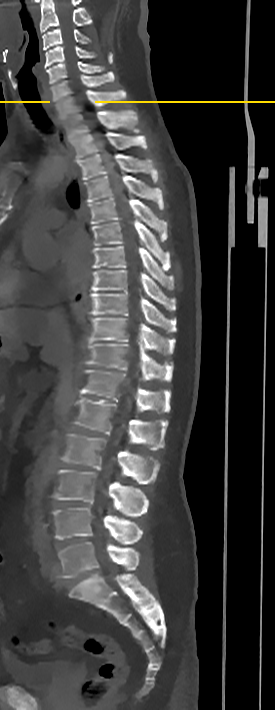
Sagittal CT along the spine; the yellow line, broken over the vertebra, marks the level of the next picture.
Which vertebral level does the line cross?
The slice is at C7.
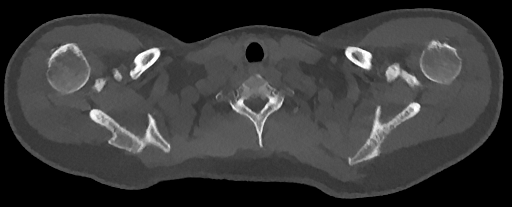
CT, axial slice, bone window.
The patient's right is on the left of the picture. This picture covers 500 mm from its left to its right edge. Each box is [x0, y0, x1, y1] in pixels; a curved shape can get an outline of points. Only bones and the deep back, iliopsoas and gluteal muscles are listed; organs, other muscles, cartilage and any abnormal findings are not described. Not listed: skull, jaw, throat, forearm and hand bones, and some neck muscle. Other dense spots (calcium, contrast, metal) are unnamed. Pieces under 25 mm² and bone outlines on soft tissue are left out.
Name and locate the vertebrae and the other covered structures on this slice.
Labeled structures:
- C7 vertebra: [218, 80, 292, 128]
- Left clavicle: [342, 43, 367, 66]
- Right clavicle: [130, 45, 163, 76]
- Left humerus: [418, 34, 463, 87]
- Right humerus: [46, 42, 91, 96]
- Left scapula: outline 408,99 420,105 418,112 394,127 369,161 351,165 350,159 358,155 382,121 384,105 397,111 and [384, 56, 426, 92]
- Right scapula: [90, 108, 169, 155] and [86, 62, 126, 96]
- Left deep back muscles (part): [266, 112, 297, 148]
- Right deep back muscles (part): [215, 114, 253, 147]